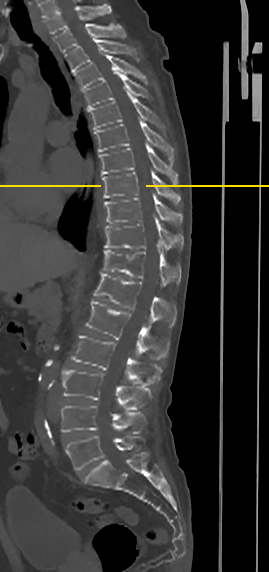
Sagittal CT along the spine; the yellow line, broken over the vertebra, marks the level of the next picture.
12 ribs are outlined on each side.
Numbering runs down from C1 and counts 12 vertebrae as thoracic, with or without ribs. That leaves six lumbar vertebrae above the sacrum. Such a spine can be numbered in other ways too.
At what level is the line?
The slice is at T9.
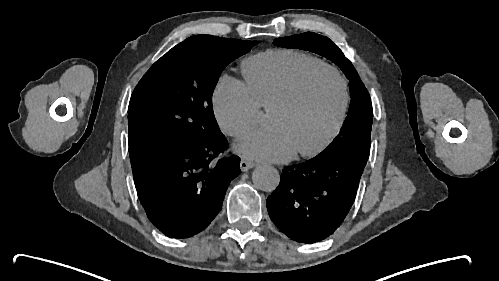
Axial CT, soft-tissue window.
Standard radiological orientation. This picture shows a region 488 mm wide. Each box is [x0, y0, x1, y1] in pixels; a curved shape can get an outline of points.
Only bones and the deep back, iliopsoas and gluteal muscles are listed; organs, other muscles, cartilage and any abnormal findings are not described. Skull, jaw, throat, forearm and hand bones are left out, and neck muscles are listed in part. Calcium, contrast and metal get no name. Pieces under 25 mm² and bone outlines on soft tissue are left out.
[{"structure": "T9 vertebra", "location": "[226, 185, 261, 225] and [222, 231, 261, 250]"}, {"structure": "left 5th rib", "location": "[338, 43, 354, 62]"}, {"structure": "left 6th rib", "location": "[372, 89, 380, 119]"}, {"structure": "left 7th rib", "location": "[370, 140, 377, 166]"}, {"structure": "left 8th rib", "location": "[353, 181, 364, 217]"}, {"structure": "left 9th rib", "location": "[297, 240, 332, 252]"}, {"structure": "right 5th rib", "location": "[151, 40, 174, 60]"}, {"structure": "right 6th rib", "location": "[121, 86, 130, 115]"}, {"structure": "right 7th rib", "location": "[121, 132, 127, 159]"}, {"structure": "right 8th rib", "location": "[127, 176, 137, 209]"}, {"structure": "right 9th rib", "location": "[153, 230, 184, 246]"}, {"structure": "sternum", "location": "[243, 21, 278, 36]"}, {"structure": "left humerus", "location": "[443, 120, 468, 144]"}, {"structure": "right humerus", "location": "[48, 97, 72, 121]"}, {"structure": "left deep back muscles", "location": "[247, 243, 292, 262]"}, {"structure": "right deep back muscles", "location": "[191, 241, 237, 259]"}]